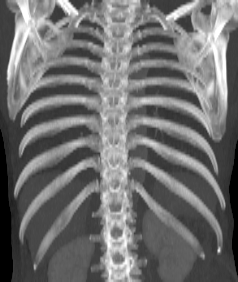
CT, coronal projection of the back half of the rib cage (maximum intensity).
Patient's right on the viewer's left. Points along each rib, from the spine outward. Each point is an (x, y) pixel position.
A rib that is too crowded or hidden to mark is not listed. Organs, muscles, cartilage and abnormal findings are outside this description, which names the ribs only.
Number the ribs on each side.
Right rib 1: (92, 9)
Left rib 1: (150, 10)
Right rib 2: (91, 18)
Left rib 2: (149, 19)
Right rib 3: (90, 30)
Left rib 3: (148, 31)
Right rib 4: (89, 45) (69, 47)
Left rib 4: (147, 47) (168, 48)
Right rib 5: (87, 62) (66, 61)
Left rib 5: (145, 63) (166, 63)
Right rib 6: (85, 81) (64, 79) (44, 81)
Left rib 6: (143, 82) (164, 81) (185, 85)
Right rib 7: (85, 100) (64, 99) (43, 103)
Left rib 7: (143, 100) (164, 102) (184, 107)
Right rib 8: (84, 120) (64, 123) (43, 129)
Left rib 8: (143, 120) (164, 126) (185, 133)
Right rib 9: (85, 141) (64, 150) (43, 160)
Left rib 9: (143, 140) (164, 152) (185, 160)
Right rib 10: (85, 164) (65, 179) (45, 194)
Left rib 10: (143, 165) (165, 179) (186, 195)
Right rib 11: (86, 191) (67, 214) (47, 239)
Left rib 11: (145, 195) (167, 218) (188, 237)